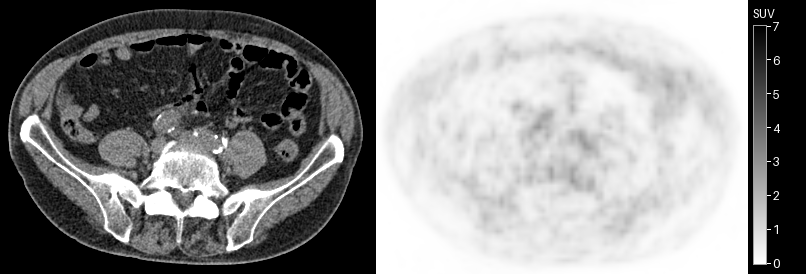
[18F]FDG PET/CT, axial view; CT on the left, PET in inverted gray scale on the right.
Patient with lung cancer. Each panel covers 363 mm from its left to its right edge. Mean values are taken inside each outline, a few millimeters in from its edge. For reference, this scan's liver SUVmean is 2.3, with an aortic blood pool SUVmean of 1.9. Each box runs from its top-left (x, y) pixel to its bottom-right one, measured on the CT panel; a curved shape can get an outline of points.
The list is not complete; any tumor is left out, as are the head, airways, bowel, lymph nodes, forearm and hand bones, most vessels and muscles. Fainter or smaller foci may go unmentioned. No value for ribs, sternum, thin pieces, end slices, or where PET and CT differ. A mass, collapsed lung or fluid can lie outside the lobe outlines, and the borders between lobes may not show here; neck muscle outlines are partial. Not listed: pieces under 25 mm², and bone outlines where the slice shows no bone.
The slice passes through the pelvis.
| Structure | Location | Uptake |
|---|---|---|
| left iliac artery | (194, 127) to (227, 152) | SUVmean 2.0, similar to the liver |
| right iliac artery | (153, 110) to (179, 134) | SUVmean 2.2, similar to the liver |
| left iliac vein | (176, 130) to (212, 151) | SUVmean 1.4, below the liver |
| right common iliac vein | (150, 136) to (164, 152) | - |
| left deep back muscles | (185, 223) to (221, 254) | SUVmean 0.6 |
| right deep back muscles | (134, 217) to (173, 251) | SUVmean 0.7 |
| left gluteus medius | outline (327, 169) (333, 169) (332, 179) (309, 205) (294, 212) (275, 228) (260, 229) (260, 223) (274, 206) | SUVmean 0.7 |
| right gluteus medius | outline (30, 146) (92, 195) (101, 212) (99, 217) (91, 217) (43, 174) (31, 159) | SUVmean 0.7 |
| left psoas | (224, 132) to (263, 174) | SUVmean 0.8 |
| left iliacus | outline (311, 150) (312, 155) (309, 160) (289, 180) (272, 188) (260, 188) (260, 183) (276, 180) (293, 172) | - |
| right psoas | (100, 130) to (146, 165) | SUVmean 0.8 |
| right iliacus | outline (57, 143) (77, 158) (101, 166) (102, 171) (91, 172) (80, 168) (63, 154) | - |
| left ilium | outline (332, 134) (342, 142) (342, 161) (330, 165) (278, 199) (257, 221) (253, 239) (236, 250) (228, 250) (228, 231) (246, 207) (249, 192) (255, 189) (273, 191) (290, 183) (311, 164) | SUVmean 0.9 |
| right ilium | outline (31, 114) (38, 115) (48, 138) (68, 162) (89, 175) (110, 175) (114, 194) (131, 223) (127, 242) (105, 230) (105, 218) (99, 203) (78, 179) (54, 164) (35, 145) (20, 138) (23, 120) | SUVmean 1.0 |
| sacrum | (111, 174) to (150, 207) and (223, 191) to (248, 214) | SUVmean 1.0 |
| vertebra | (142, 143) to (227, 196) and outline (166, 195) (170, 200) (169, 208) (176, 209) (181, 214) (185, 212) (180, 225) (179, 240) (177, 240) (177, 218) (174, 214) (149, 213) (151, 208) and (191, 198) to (214, 217) | SUVmean 1.6 |